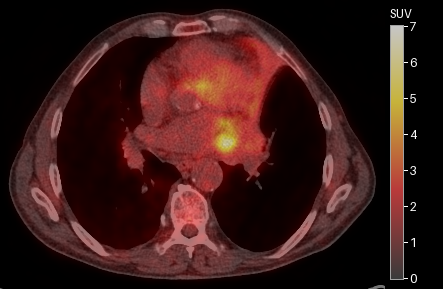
FDG PET/CT, axial slice; PET fused with CT.
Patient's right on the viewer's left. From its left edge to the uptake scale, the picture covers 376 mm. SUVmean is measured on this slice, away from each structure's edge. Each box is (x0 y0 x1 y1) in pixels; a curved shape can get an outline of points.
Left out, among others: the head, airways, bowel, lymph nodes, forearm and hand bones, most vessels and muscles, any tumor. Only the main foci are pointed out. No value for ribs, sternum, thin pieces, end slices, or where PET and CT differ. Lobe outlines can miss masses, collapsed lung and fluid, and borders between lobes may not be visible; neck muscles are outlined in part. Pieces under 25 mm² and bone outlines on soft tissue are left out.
Chest.
The left lower lobe is at (211 69 324 250), SUVmean about 0.3. Right lower lobe, (64 160 180 248), SUVmean about 0.6. The right middle lobe is at (57 38 175 174), SUVmean about 0.5. Left upper lobe at (302 86 315 108). Right upper lobe: (70 66 104 102) and (59 164 87 186). Myocardium (194 60 255 111): SUVmean about 2.9. The left atrium is at (161 106 221 153), SUVmean about 1.9. Right atrium (138 70 166 117): SUVmean about 1.7. Left ventricle at (194 86 217 106) and (227 81 233 89). Right ventricle (159 40 230 80): SUVmean about 1.8. Aorta (191 160 223 191) and (168 89 190 109): SUVmean about 1.7. Left deep back muscles (194 247 235 268): SUVmean about 1.0. The right deep back muscles are at (144 246 186 268), SUVmean about 1.0. Left scapula, (326 184 351 212), SUVmean about 1.0. Right scapula: outline 35,187 51,202 57,214 57,220 54,220 46,208 33,197 31,189. Sternum: (172 21 209 35). Vertebrae (parts of two levels), (156 184 221 254) and (187 247 193 256), SUVmean about 2.0. Right ribs at (73 50 103 85) and (51 110 61 137) and (50 164 61 197) and (161 216 167 226) and outline 73,223 78,224 109,254 101,254 93,250 76,233. Left ribs: (278 49 306 79) and (319 103 330 129) and (322 155 332 186) and outline 313,212 315,212 314,219 303,236 289,250 278,257 265,257 280,251 281,247 298,231 308,215.
Focal uptake in the chest, left of the midline, at (219 125 260 155): peak SUV 6.4 in this picture. There is a focus of increased uptake in the chest, left of the midline (peak SUV 2.9 in this picture), at (250 43 256 46).